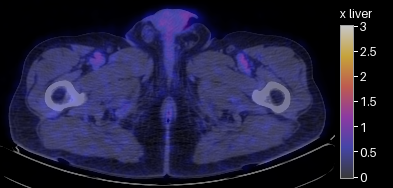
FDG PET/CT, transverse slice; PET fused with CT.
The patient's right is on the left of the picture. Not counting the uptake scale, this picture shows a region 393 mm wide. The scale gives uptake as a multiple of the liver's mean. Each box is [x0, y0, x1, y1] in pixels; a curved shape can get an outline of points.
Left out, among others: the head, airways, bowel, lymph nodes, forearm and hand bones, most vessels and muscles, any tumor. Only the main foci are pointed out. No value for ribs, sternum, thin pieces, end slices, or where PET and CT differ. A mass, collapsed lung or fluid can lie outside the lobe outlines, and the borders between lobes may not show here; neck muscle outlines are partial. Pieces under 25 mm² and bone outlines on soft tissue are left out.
Upper thighs.
Anatomy and uptake:
- Left gluteus maximus: [195, 118, 290, 162]; mean uptake 0.3 times the liver's
- Right gluteus maximus: [41, 119, 139, 160]; mean uptake 0.3 times the liver's
- Left femur: [253, 81, 290, 112]; mean uptake 0.2 times the liver's
- Right femur: [45, 80, 85, 111]; mean uptake 0.4 times the liver's